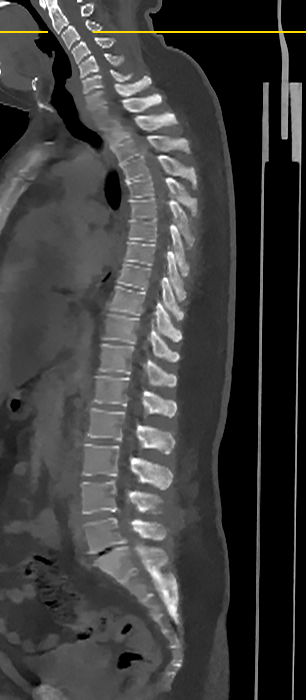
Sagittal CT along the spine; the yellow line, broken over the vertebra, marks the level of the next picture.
Level: C3.
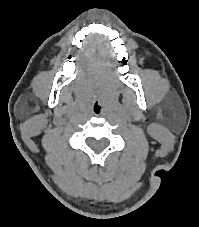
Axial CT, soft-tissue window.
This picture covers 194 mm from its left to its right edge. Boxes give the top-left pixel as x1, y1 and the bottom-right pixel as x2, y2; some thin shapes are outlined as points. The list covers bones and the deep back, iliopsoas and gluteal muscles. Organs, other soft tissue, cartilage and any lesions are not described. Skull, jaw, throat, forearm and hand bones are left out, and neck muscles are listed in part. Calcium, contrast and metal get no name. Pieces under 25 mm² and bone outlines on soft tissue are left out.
The C3 vertebra is at x1=68 y1=122 x2=125 y2=158.